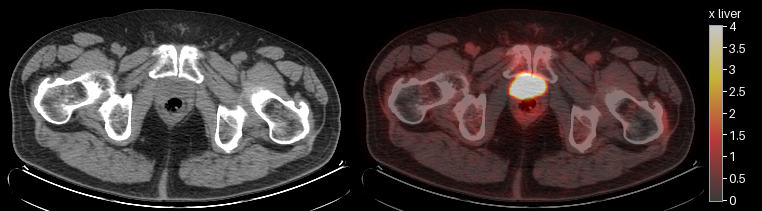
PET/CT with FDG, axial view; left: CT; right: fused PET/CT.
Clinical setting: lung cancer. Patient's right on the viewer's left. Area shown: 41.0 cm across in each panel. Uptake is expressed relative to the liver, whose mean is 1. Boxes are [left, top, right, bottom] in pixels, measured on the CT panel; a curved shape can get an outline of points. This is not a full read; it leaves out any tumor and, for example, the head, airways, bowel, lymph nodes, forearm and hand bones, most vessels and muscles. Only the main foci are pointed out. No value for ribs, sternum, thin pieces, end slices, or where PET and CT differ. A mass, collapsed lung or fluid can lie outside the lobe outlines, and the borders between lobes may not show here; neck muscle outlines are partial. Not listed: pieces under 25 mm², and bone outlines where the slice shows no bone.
Pelvic level.
Structures:
Left femoral artery: [239, 52, 246, 59]
Right femoral artery: [111, 44, 118, 51]
Left femoral vein: [231, 54, 240, 63]
Right femoral vein: [117, 48, 123, 54]
Left gluteus maximus: [182, 147, 303, 185]; about 0.2 x liver
Right gluteus maximus: [38, 128, 150, 182]; about 0.3 x liver
Left iliopsoas muscle: [248, 62, 284, 91]; about 0.3 x liver
Right iliopsoas muscle: [75, 49, 107, 66]; about 0.4 x liver
Left ischium: [215, 106, 244, 152]; about 0.5 x liver
Left pubis: [179, 46, 202, 82]; about 0.7 x liver
Right ischium: [100, 94, 131, 140]; about 0.5 x liver
Right pubis: [149, 45, 176, 78]; about 0.9 x liver
Left femur: [250, 87, 308, 143]; about 0.2 x liver
Right femur: [34, 71, 114, 123]; about 0.3 x liver
There is increased uptake at [155, 73, 192, 99] (peak above the display maximum of 4 x liver).